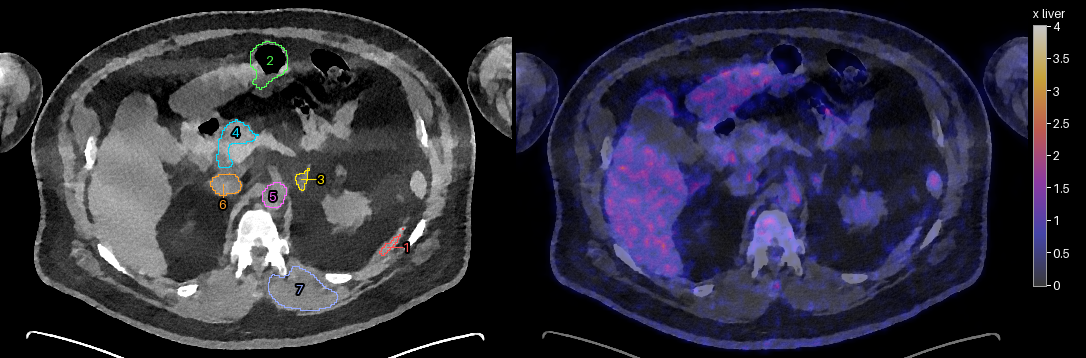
[18F]FDG PET/CT, axial view; left: CT; right: fused PET/CT.
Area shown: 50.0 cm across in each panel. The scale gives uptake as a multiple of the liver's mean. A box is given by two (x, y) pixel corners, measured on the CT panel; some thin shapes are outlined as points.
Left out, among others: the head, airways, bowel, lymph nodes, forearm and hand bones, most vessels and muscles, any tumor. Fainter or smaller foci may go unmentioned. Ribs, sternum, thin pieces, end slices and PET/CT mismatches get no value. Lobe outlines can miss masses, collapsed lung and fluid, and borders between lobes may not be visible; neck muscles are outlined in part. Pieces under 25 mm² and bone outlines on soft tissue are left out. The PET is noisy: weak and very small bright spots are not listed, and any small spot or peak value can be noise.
Abdominal level.
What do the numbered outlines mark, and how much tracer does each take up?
1: spleen
2: stomach, mean uptake 0.4 times the liver's
3: left adrenal gland
4: pancreas, mean uptake 0.6 times the liver's
5: aorta, mean uptake 1.0 times the liver's
6: inferior vena cava, mean uptake 0.6 times the liver's
7: left deep back muscles, mean uptake 0.2 times the liver's
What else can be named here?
Gallbladder: (161, 142)-(182, 161)
Left kidney: (322, 190)-(372, 226)
Liver: (89, 90)-(180, 276) and (169, 64)-(255, 118); mean uptake on this slice 0.9 times the whole liver's mean
Portal and splenic vein: (229, 134)-(286, 161); mean uptake 1.0 times the liver's
Right deep back muscles: (180, 271)-(254, 318); mean uptake 0.2 times the liver's
Vertebra: (235, 210)-(286, 278); mean uptake 0.8 times the liver's
Right ribs: (86, 138)-(93, 167) and (98, 243)-(122, 270) and (178, 285)-(197, 296)
Left ribs: (421, 129)-(425, 144) and (406, 218)-(425, 247) and (281, 240)-(287, 252) and (325, 274)-(351, 283)